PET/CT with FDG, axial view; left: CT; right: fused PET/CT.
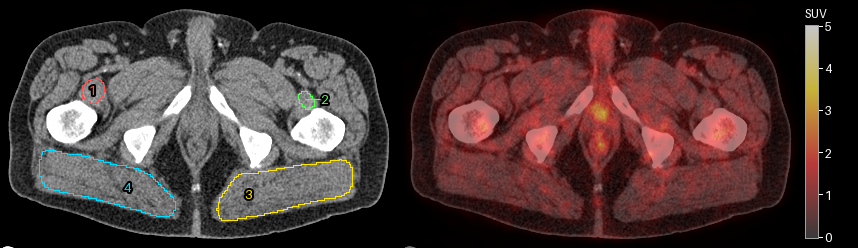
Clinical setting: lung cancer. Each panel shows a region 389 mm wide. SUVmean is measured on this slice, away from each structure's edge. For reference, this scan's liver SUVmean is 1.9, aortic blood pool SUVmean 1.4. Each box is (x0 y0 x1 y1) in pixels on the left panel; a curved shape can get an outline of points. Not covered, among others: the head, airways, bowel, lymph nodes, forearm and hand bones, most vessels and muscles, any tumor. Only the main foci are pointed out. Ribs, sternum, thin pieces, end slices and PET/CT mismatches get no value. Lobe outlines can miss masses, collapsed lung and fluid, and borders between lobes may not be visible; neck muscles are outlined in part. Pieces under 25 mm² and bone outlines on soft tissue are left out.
Pelvis.
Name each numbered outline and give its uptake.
1: right iliopsoas, SUVmean 1.1
2: left iliopsoas
3: left gluteus maximus, SUVmean 0.8
4: right gluteus maximus, SUVmean 0.8
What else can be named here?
Left inferior pubic (ischiopubic) ramus and ischium: outline 210,87 217,88 242,127 270,137 269,150 261,159 260,166 250,166 251,160 238,128 211,103; SUVmean 1.2
Right ischium: (124 125 155 163); SUVmean 1.6
Right pubic bone: (164 87 190 116); SUVmean 1.2
Left femur: (291 108 344 151); SUVmean 1.5
Right femur: (46 101 96 143); SUVmean 1.2